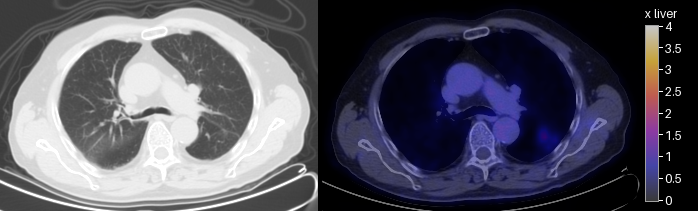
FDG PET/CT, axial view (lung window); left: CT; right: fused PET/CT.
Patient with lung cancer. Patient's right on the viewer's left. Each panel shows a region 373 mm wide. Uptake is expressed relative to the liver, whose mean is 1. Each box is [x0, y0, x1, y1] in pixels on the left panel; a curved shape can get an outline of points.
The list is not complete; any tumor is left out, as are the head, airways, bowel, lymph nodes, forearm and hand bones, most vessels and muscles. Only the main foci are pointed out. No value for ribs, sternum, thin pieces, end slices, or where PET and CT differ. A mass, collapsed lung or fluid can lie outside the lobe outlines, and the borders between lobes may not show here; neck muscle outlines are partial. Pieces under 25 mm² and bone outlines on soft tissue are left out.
The slice passes through the chest.
| Structure | Location | Uptake |
|---|---|---|
| left lower lobe | [185, 118, 241, 160] | mean uptake 0.2 times the liver's |
| right lower lobe | outline 147,122 138,151 128,163 115,169 105,169 87,159 115,149 | - |
| left upper lobe | [152, 31, 252, 133] | mean uptake 0.2 times the liver's |
| right upper lobe | [58, 40, 146, 158] | mean uptake 0.2 times the liver's |
| aorta | [125, 63, 160, 94] and [171, 117, 197, 144] | mean uptake 0.8 times the liver's |
| pulmonary artery | [164, 82, 195, 114] | mean uptake 0.8 times the liver's |
| left deep back muscles | [168, 166, 193, 181] | mean uptake 0.4 times the liver's |
| right deep back muscles | [133, 168, 159, 184] | mean uptake 0.4 times the liver's |
| left scapula | outline 276,118 283,120 283,123 268,133 262,145 257,150 245,155 236,164 233,175 229,171 230,169 240,157 252,152 260,144 269,126 | - |
| right scapula | outline 41,139 45,140 57,151 60,159 68,168 87,176 96,186 93,188 84,176 69,171 52,150 45,150 38,146 36,143 | - |
| sternum | [142, 26, 167, 39] | - |
| vertebrae (parts of two levels) | [143, 123, 180, 168] and [160, 168, 165, 178] | mean uptake 0.6 times the liver's |
| right ribs | [62, 49, 84, 77] and [53, 106, 60, 130] and [63, 140, 75, 157] and [82, 164, 98, 176] | - |
| left ribs | [238, 56, 249, 74] and [254, 91, 259, 108] and [248, 119, 256, 132] and [230, 143, 244, 160] | - |